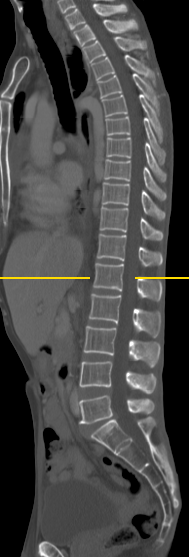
Sagittal CT along the spine; the yellow line, broken over the vertebra, marks the level of the next picture.
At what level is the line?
The line crosses the L1 vertebral body.
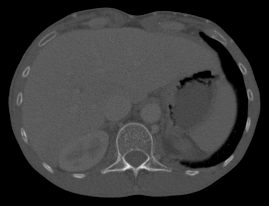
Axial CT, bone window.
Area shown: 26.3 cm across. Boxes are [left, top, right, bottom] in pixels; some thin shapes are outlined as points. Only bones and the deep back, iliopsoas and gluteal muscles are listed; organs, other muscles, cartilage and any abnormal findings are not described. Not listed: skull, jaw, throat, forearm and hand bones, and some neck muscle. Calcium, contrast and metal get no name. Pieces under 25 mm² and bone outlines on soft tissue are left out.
The L1 vertebra is at [102, 122, 170, 173]. Left 7th rib at [211, 30, 225, 44]. Left 8th rib at [239, 64, 245, 73]. Left 9th rib at [248, 90, 252, 99]. The left 10th rib is at [246, 117, 250, 132]. Left 11th rib at [223, 154, 233, 166]. Left 12th rib at [185, 170, 198, 175]. Right 7th rib: [39, 31, 56, 46]. The right 8th rib is at [22, 67, 28, 76]. The right 9th rib is at [17, 93, 21, 104]. Right 10th rib at [22, 128, 27, 143]. Right 11th rib: [43, 164, 53, 172]. Right 12th rib at [74, 173, 84, 178]. The left deep back muscles are at [140, 173, 202, 193]. Right deep back muscles: [74, 174, 131, 193].